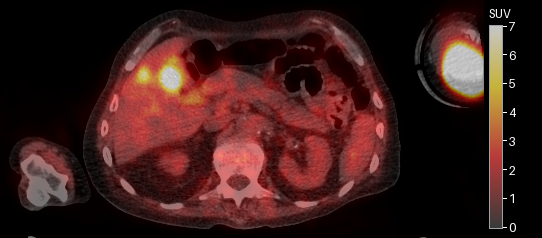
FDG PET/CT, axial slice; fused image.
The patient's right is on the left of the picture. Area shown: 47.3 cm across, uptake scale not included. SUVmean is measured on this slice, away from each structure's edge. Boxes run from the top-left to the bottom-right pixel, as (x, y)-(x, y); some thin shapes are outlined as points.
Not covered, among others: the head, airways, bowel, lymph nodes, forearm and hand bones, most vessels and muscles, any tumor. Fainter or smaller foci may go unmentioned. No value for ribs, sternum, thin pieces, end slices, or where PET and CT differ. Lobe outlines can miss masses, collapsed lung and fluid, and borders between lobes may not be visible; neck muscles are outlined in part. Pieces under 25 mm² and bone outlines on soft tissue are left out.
Abdomen.
[{"structure": "gallbladder", "location": "(166, 56)-(194, 92)"}, {"structure": "left kidney", "location": "(278, 136)-(331, 189)", "uptake": "SUVmean about 2.0"}, {"structure": "right kidney", "location": "(158, 150)-(189, 175)", "uptake": "SUVmean about 2.2"}, {"structure": "liver", "location": "(112, 37)-(209, 162)", "uptake": "SUVmean about 2.1 outside the foci"}, {"structure": "pancreas", "location": "outline (261, 86) (279, 93) (290, 110) (302, 106) (320, 117) (326, 129) (286, 122) (280, 110) (266, 102) (242, 98) (231, 104) (226, 99) (218, 102) (218, 97) (232, 88) (246, 90)", "uptake": "SUVmean about 1.7"}, {"structure": "spleen", "location": "(340, 114)-(374, 181)", "uptake": "SUVmean about 2.2"}, {"structure": "stomach", "location": "(221, 68)-(262, 89)", "uptake": "SUVmean about 1.2"}, {"structure": "aorta", "location": "(236, 114)-(260, 135)", "uptake": "SUVmean about 1.9"}, {"structure": "inferior vena cava", "location": "(204, 111)-(228, 130)", "uptake": "SUVmean about 1.8"}, {"structure": "portal and splenic vein", "location": "(249, 100)-(271, 113) and (218, 100)-(228, 104)"}, {"structure": "left deep back muscles", "location": "(244, 199)-(291, 219)", "uptake": "SUVmean about 1.5"}, {"structure": "right deep back muscles", "location": "(190, 200)-(234, 218)", "uptake": "SUVmean about 1.2"}, {"structure": "left humerus", "location": "(454, 29)-(478, 64)"}, {"structure": "right humerus", "location": "(21, 155)-(67, 201)", "uptake": "SUVmean about 0.4"}, {"structure": "vertebra", "location": "(201, 145)-(277, 204)", "uptake": "SUVmean about 2.2"}, {"structure": "right ribs", "location": "(126, 58)-(135, 69) and (110, 94)-(117, 110) and (101, 120)-(108, 135) and (103, 146)-(111, 164) and (121, 179)-(134, 193) and (160, 203)-(182, 207)"}, {"structure": "left ribs", "location": "(373, 93)-(382, 107) and (377, 123)-(382, 136) and (370, 154)-(377, 172) and (340, 180)-(352, 195) and (296, 202)-(317, 206)"}]
Focal uptake in the left arm or shoulder, at (442, 42)-(483, 97): peak over SUV 7, where the scale ends. Focal uptake at the edge of the liver, at (157, 58)-(183, 93): peak over SUV 7, where the scale ends. Focal uptake in the liver, at (137, 67)-(151, 83): peak SUV 6.3 in this picture.